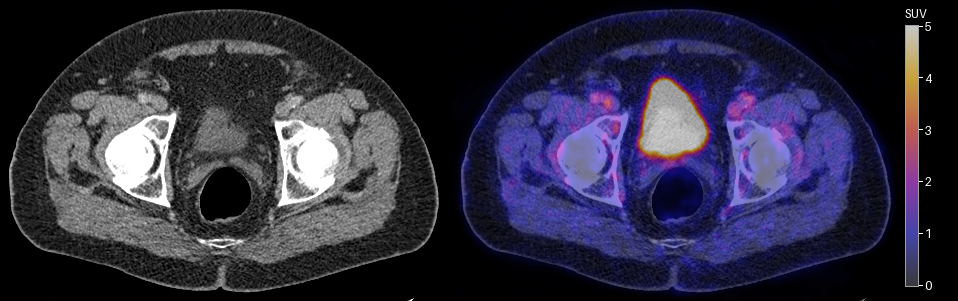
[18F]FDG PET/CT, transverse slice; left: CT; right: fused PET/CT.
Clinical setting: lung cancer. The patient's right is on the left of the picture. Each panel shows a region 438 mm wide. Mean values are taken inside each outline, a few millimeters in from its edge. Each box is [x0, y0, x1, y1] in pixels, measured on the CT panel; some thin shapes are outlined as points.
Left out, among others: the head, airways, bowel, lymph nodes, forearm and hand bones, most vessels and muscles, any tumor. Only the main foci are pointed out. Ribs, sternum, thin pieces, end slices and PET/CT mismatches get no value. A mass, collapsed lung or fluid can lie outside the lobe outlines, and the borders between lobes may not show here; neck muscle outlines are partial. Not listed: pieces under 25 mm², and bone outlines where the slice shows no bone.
Pelvic level.
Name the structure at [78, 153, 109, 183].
Right gluteus minimus.
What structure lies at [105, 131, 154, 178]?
Right femur, SUVmean 0.7.
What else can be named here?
Left iliopsoas: [295, 95, 360, 124]; SUVmean 1.1
Right iliopsoas: [95, 96, 143, 120]; SUVmean 1.1
Left external iliac or femoral artery: [289, 96, 302, 107]
Left hip bone around the acetabulum: [275, 119, 334, 204]; SUVmean 0.9
Right gluteus medius: [46, 141, 86, 191]; SUVmean 0.9
Urinary bladder: [194, 107, 248, 152]; peak above SUV 5, the top of the scale
Right gluteus maximus: [56, 193, 194, 258]; SUVmean 0.8
Left gluteus minimus: outline 363,130 371,138 365,164 343,189 336,189 336,184 352,161 358,133; SUVmean 1.1
Right external iliac or femoral vein: [150, 96, 166, 111]
Left femur: [296, 138, 339, 177]; SUVmean 0.6
Right external iliac or femoral artery: [138, 93, 149, 103]
Sacrum: [201, 239, 242, 248]
Left external iliac or femoral vein: [275, 101, 291, 117]
Left gluteus maximus: [244, 195, 391, 261]; SUVmean 0.8
Left gluteus medius: [347, 139, 394, 201]; SUVmean 0.9
Right ilium, acetabulum and superior pubic ramus: [116, 113, 175, 206]; SUVmean 1.1
Increased uptake in or close to the urinary bladder lies at [188, 80, 254, 155]; peak above SUV 5, the top of the scale.